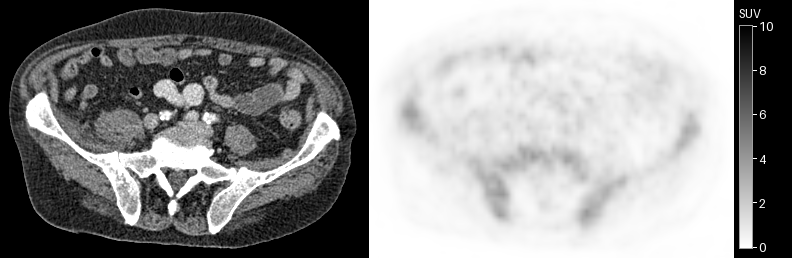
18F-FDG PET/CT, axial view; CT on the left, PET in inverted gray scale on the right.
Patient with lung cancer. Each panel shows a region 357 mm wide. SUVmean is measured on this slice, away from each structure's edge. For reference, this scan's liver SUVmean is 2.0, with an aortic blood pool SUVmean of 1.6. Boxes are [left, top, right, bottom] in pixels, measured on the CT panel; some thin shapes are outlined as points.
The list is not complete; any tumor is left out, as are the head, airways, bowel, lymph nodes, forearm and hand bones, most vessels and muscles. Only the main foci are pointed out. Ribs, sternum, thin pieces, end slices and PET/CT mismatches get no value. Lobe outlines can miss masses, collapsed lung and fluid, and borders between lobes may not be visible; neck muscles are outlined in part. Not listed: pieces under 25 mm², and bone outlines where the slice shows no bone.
Pelvis.
Left iliac artery at [202, 112, 218, 123]. Right iliac artery at [159, 111, 171, 119]. Left iliac vein [184, 118, 214, 137]: SUVmean 1.4, below the liver. Right common iliac vein at [142, 114, 158, 128]. Left deep back muscles, [178, 197, 203, 233], SUVmean 0.7. The right deep back muscles are at [142, 192, 166, 228], SUVmean 0.5. The left gluteus maximus is at [238, 212, 264, 225]. Right gluteus maximus [78, 194, 114, 217]: SUVmean 0.6. Left gluteus medius outline 326,149 332,149 334,154 331,168 311,190 276,200 257,210 242,208 250,195 305,168: SUVmean 0.7. Right gluteus medius, outline 38,134 54,138 88,166 100,171 111,185 111,196 99,196 59,173 39,145, SUVmean 0.9. Left iliacus outline 306,129 309,130 303,147 288,162 264,170 247,165 249,161 271,157 282,149 294,148: SUVmean 0.7. Left psoas [224, 124, 254, 153]: SUVmean 0.9. The right iliopsoas is at [59, 111, 141, 151], SUVmean 1.1. Left ilium, outline 321,111 334,121 337,139 333,137 306,162 256,185 244,195 228,222 212,233 207,212 213,198 233,184 241,168 268,172 292,160 304,147, SUVmean 2.5. Right ilium outline 39,92 46,94 58,125 85,151 93,154 117,152 121,167 138,186 140,213 134,224 125,222 116,192 100,165 82,156 64,140 28,123 27,104: SUVmean 2.8. Sacrum, [119, 137, 235, 196] and [170, 200, 175, 208], SUVmean 2.6.